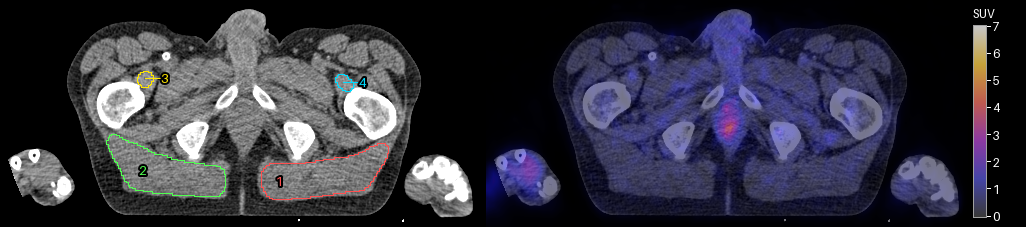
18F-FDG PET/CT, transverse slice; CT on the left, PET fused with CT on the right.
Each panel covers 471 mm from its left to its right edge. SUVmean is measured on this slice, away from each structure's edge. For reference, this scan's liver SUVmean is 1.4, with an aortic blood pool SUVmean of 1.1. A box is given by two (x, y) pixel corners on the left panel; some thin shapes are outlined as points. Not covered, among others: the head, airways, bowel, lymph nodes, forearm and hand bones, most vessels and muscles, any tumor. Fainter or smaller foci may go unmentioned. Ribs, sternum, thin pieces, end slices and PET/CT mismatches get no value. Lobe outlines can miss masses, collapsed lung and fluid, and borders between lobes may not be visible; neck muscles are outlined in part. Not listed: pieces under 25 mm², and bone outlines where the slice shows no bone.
The slice passes through the pelvis.
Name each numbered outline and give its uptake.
1: left gluteus maximus, SUVmean about 0.6
2: right gluteus maximus, SUVmean about 0.5
3: right iliopsoas
4: left iliopsoas, SUVmean about 0.7
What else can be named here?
Left ischium: (283, 122)-(314, 159); SUVmean about 1.0
Left pubic bone: (252, 85)-(276, 113); SUVmean about 1.0
Right ischium: (177, 122)-(208, 158); SUVmean about 0.7
Right inferior pubic (ischiopubic) ramus: (215, 85)-(237, 110)
Left femur: (344, 87)-(396, 139); SUVmean about 0.6
Right femur: (96, 80)-(144, 128); SUVmean about 0.7